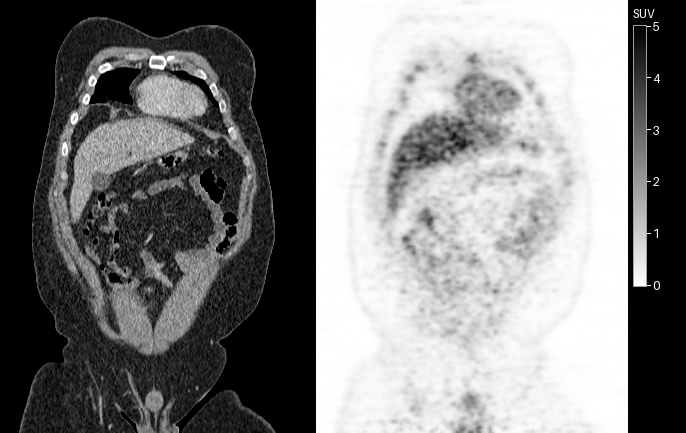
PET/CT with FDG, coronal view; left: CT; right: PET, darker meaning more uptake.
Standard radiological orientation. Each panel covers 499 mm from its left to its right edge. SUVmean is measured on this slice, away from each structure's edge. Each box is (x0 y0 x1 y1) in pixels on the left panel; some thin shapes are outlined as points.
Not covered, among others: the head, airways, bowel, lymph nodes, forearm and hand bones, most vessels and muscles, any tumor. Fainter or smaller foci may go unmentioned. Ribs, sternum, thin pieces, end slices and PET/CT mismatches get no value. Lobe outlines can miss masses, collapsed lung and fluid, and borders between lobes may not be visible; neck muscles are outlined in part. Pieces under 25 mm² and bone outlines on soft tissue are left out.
The plane lies in the front part of the trunk.
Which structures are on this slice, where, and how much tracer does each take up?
Gallbladder, (91 172 109 190), SUVmean 1.2. The liver is at outline 140,118 154,118 157,122 161,122 171,129 178,129 183,133 187,133 192,137 193,141 183,143 160,155 141,158 119,170 110,171 109,173 94,171 90,178 91,192 78,218 73,220 70,211 70,195 74,181 74,157 80,144 96,127 103,124 114,124 121,120 139,120, SUVmean 2.9. Right middle lobe, (90 69 138 102), SUVmean 0.4. Left upper lobe: outline 176,73 184,73 188,77 193,77 194,79 203,81 210,95 207,95 204,90 194,81 190,80 189,78 178,76 and (212 99 215 104). Stomach (157 152 187 168): SUVmean 0.5. The myocardium is at (179 86 206 115), SUVmean 2.0. Left ventricle at (190 94 199 110). Right ventricle (138 75 189 119): SUVmean 2.1. The sternum is at (149 56 165 68). Right ribs at (99 64 111 72) and (89 77 95 85) and (83 96 89 104) and (71 114 76 123) and (62 142 67 155). The left ribs are at (210 84 215 95) and (218 101 224 111).